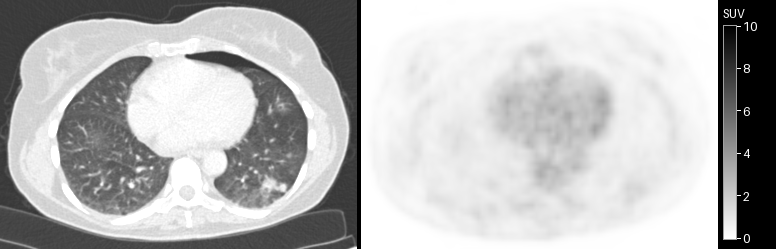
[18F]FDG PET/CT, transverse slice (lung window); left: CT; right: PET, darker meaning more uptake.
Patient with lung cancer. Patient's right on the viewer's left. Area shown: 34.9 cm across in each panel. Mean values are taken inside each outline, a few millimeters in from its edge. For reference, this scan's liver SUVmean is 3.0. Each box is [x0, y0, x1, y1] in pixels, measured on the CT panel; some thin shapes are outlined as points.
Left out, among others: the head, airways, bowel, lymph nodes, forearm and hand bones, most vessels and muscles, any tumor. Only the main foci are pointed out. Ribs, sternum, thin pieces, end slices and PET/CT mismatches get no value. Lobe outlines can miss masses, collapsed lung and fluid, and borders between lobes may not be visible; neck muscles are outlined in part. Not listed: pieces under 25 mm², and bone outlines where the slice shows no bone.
Thoracic level.
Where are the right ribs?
At [58, 91, 73, 110] and [49, 121, 56, 137] and [51, 147, 59, 167] and outline 168,184 171,190 154,212 128,223 112,223 149,207 164,194 and [63, 185, 88, 214].
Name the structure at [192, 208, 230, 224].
Left deep back muscles, SUVmean about 0.9.
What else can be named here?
Myocardium: outline 225,73 242,74 255,93 255,109 250,123 241,135 230,140 222,140 219,134 236,125 245,109 245,93 238,81 223,81 205,97 185,100 189,91; SUVmean about 2.2, below the liver
Right ventricle: [154, 61, 221, 103]; SUVmean about 1.8, below the liver
Right lower lobe: [57, 114, 173, 215]; SUVmean about 0.8, well below the liver
Right atrium: [128, 79, 174, 137]; SUVmean about 2.3, below the liver
Left lower lobe: [214, 114, 307, 207]; SUVmean about 0.7, well below the liver
Right deep back muscles: [151, 208, 184, 226]; SUVmean about 1.0
Right middle lobe: [63, 56, 151, 124]; SUVmean about 0.6, well below the liver
Left atrium: [160, 114, 218, 147]; SUVmean about 2.5, below the liver
Left ventricle: [182, 81, 244, 133]; SUVmean about 2.5, below the liver
Vertebrae (parts of two levels): [157, 159, 219, 210] and [186, 211, 190, 226]; SUVmean about 2.4
Aorta: [203, 150, 225, 173]; SUVmean about 2.3, below the liver
Sternum: [160, 41, 191, 54]
Left upper lobe: outline 206,51 236,54 275,74 290,88 304,113 289,113 264,123 252,123 257,99 251,81 224,64 186,57; SUVmean about 0.6, well below the liver
Left ribs: [280, 74, 298, 92] and [303, 102, 311, 118] and [308, 131, 315, 149] and [286, 165, 305, 198] and [204, 183, 208, 192] and outline 216,200 242,210 268,212 262,217 248,217 247,215 231,212 222,207